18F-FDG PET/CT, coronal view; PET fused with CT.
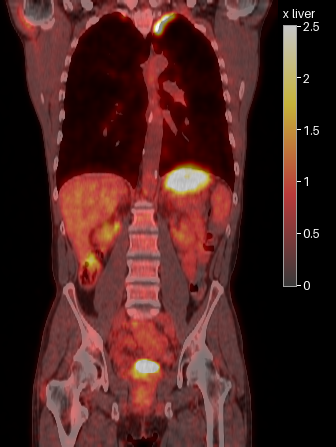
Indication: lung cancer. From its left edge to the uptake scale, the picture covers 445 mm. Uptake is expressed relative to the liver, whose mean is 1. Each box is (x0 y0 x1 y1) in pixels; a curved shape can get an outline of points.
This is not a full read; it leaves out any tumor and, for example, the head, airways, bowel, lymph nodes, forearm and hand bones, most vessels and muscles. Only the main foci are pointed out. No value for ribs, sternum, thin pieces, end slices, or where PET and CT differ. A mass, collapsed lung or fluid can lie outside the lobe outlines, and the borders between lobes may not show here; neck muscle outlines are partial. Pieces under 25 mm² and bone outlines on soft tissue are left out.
The plane lies in the middle of the trunk.
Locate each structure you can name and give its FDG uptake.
Anatomy and uptake:
Right adrenal gland: (120 188 127 202)
Left kidney: (175 219 194 246); mean uptake 1.1 times the liver's
Right kidney: (94 228 114 246); mean uptake 1.4 times the liver's
Liver: (59 175 123 265); here 1.1 times the whole liver's mean
Left lower lobe: (160 103 234 190) and (161 103 165 105); mean uptake 0.3 times the liver's
Right lower lobe: (57 75 147 190); mean uptake 0.3 times the liver's
Left upper lobe: (153 16 224 112); mean uptake 0.2 times the liver's
Right upper lobe: (64 13 149 105); mean uptake 0.2 times the liver's
Pancreas: (173 194 204 212); mean uptake 0.8 times the liver's
Spleen: (209 184 229 233); mean uptake 0.8 times the liver's
Stomach: (164 166 209 196); no mean, as the focus overlaps it
Aorta: (143 106 162 196) and (150 56 167 80); mean uptake 0.6 times the liver's
Left iliac vein: (155 313 173 337)
Right iliac vein: (113 309 123 330)
Pulmonary artery: (164 81 183 102)
Left gluteus medius: (215 297 240 374); mean uptake 0.3 times the liver's
Right gluteus medius: (40 297 68 383); mean uptake 0.4 times the liver's
Left gluteus minimus: (206 316 227 374); mean uptake 0.3 times the liver's
Right gluteus minimus: outline 69,313 72,313 74,318 77,319 81,340 66,371 60,377 55,377 64,362 64,356 69,346; mean uptake 0.4 times the liver's
Left iliopsoas: outline 159,219 161,219 166,228 175,262 185,284 185,321 189,322 196,309 199,309 202,305 203,300 207,300 202,318 199,319 196,327 190,331 188,337 184,337 183,340 177,337 163,299 160,271 162,253 158,246 160,231 157,222; mean uptake 0.3 times the liver's
Right iliopsoas: (82 222 127 337); mean uptake 0.4 times the liver's
Left ilium and acetabulum: outline 213,281 218,281 222,288 222,293 213,306 205,328 204,343 212,358 210,362 195,362 190,368 185,365 181,372 182,383 178,387 176,381 179,371 179,359 189,334 199,324 200,319 203,318 206,312; mean uptake 0.4 times the liver's
Left inferior pubic (ischiopubic) ramus: (163 403 172 418)
Right ilium and acetabulum: outline 66,284 73,284 76,305 80,315 101,338 107,372 107,390 103,390 101,383 100,387 94,387 98,378 101,377 100,371 95,371 91,365 75,362 74,356 80,349 82,334 78,319 64,293; mean uptake 0.5 times the liver's
Right inferior pubic (ischiopubic) ramus and ischium: (111 403 118 421)
Sacrum: (127 309 157 318); mean uptake 0.7 times the liver's
Left clavicle: (187 0 195 5)
Right clavicle: (82 0 91 8)
Left femur: (187 359 230 446); mean uptake 0.2 times the liver's
Right femur: (46 359 96 446); mean uptake 0.3 times the liver's
Left humerus: (225 0 254 18); mean uptake 0.2 times the liver's
Right humerus: (23 0 53 27); mean uptake 0.1 times the liver's
Left scapula: (240 81 243 96) and (227 13 237 18)
Right scapula: (44 19 54 30) and (64 0 71 8)
Vertebrae (parts of 8 levels): (118 0 137 5) and (149 0 169 5) and (138 9 150 12) and (135 13 152 30) and (141 31 147 33) and (135 200 150 205) and (129 209 156 230) and (127 234 159 255) and (126 259 158 280) and (126 284 159 305); mean uptake 0.7 times the liver's
Right ribs: (120 9 127 15) and (129 13 131 18) and (86 19 97 27) and (72 38 77 46) and (65 56 70 65) and (61 72 66 80) and (59 91 64 99) and (59 109 64 121) and (57 131 61 143) and (53 156 57 171) and (53 188 57 199) and (60 222 63 233)
Left ribs: (154 9 159 18) and (195 25 205 33) and (211 41 217 49) and (218 59 224 68) and (221 75 227 83) and (224 91 229 102) and (225 113 231 121) and (229 134 234 146) and (234 163 238 174) and (233 194 237 202) and (227 225 229 233)
A focus of increased uptake lies in the chest, left of the midline, next to the left upper lobe, at (154 13 175 33); peak above 2.5 times the liver's mean, the top of the scale. Increased uptake over the stomach covers (167 172 202 190) (peak above 2.5 times the liver's mean, the top of the scale).
There is increased uptake outside the named organs at (90 259 92 262) (peak uptake 2.0 times the liver's mean). Uptake is also increased at (135 359 158 371) (peak above 2.5 times the liver's mean, the top of the scale).